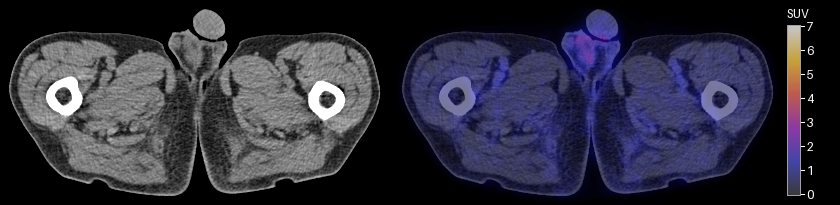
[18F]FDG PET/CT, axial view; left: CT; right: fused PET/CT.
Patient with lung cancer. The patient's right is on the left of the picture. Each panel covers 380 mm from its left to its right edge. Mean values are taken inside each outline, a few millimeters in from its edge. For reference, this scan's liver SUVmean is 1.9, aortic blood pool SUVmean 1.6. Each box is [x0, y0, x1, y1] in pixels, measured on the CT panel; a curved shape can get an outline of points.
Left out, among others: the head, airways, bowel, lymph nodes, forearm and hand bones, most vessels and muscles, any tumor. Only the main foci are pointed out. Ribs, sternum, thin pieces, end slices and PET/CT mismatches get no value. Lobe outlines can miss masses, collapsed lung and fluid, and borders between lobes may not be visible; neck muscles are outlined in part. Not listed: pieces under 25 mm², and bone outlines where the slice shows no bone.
Level of the upper thighs, below the pelvic bones.
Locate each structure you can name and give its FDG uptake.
Left gluteus maximus [246, 134, 329, 173]: SUVmean about 0.7. Right gluteus maximus [62, 132, 158, 179]: SUVmean about 0.6. Left femur, [308, 80, 344, 119], SUVmean about 0.6. The right femur is at [46, 76, 81, 116], SUVmean about 0.6.